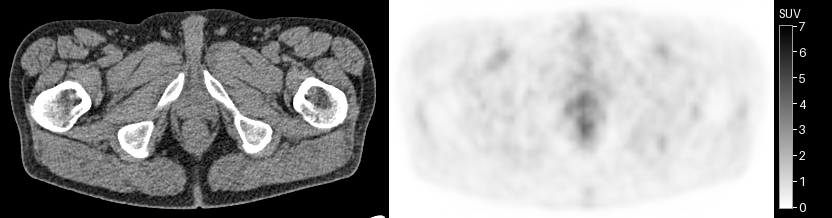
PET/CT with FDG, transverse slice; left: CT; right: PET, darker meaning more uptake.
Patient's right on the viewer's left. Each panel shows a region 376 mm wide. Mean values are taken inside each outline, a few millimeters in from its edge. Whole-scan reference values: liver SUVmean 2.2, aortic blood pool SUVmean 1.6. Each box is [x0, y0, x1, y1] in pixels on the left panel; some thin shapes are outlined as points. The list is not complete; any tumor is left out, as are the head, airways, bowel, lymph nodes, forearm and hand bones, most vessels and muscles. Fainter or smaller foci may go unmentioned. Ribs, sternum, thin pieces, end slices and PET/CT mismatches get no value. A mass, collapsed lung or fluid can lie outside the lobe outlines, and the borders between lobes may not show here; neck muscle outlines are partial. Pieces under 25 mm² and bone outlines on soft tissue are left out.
Pelvis.
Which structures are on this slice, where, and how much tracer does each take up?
[{"structure": "left gluteus maximus", "location": "[211, 133, 349, 189]", "uptake": "SUVmean 0.5"}, {"structure": "right gluteus maximus", "location": "[34, 133, 181, 193]", "uptake": "SUVmean 0.5"}, {"structure": "left iliopsoas", "location": "[288, 67, 306, 85]", "uptake": "SUVmean 0.8"}, {"structure": "right iliopsoas", "location": "[73, 67, 98, 88]", "uptake": "SUVmean 1.0"}, {"structure": "left inferior pubic (ischiopubic) ramus and ischium", "location": "outline 204,70 220,83 241,115 270,127 269,142 257,153 245,151 230,113 208,91 202,74", "uptake": "SUVmean 1.1"}, {"structure": "right ischium", "location": "[118, 120, 153, 157]", "uptake": "SUVmean 0.7"}, {"structure": "right inferior pubic (ischiopubic) ramus", "location": "[156, 73, 184, 109]", "uptake": "SUVmean 1.3"}, {"structure": "left femur", "location": "[294, 78, 348, 129]", "uptake": "SUVmean 0.5"}, {"structure": "right femur", "location": "[31, 81, 90, 131]", "uptake": "SUVmean 0.5"}]